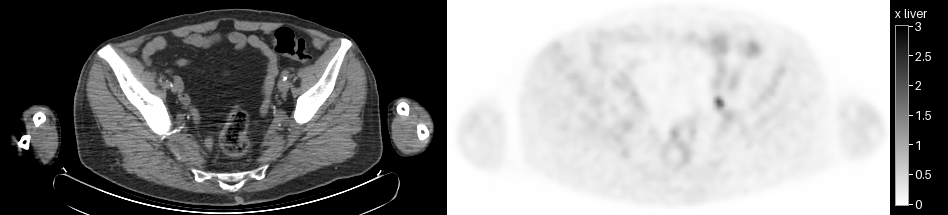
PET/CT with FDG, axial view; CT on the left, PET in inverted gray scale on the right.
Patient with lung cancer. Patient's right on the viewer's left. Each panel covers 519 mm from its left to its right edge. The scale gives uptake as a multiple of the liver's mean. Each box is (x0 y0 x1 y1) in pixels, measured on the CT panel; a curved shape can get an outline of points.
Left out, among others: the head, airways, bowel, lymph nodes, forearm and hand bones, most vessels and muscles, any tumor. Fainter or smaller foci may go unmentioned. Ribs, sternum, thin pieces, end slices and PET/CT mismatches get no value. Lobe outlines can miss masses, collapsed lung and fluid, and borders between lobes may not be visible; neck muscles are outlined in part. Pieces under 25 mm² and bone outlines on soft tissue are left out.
The slice passes through the pelvis.
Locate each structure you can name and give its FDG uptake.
| Structure | Location | Uptake |
|---|---|---|
| left iliac artery | (280 71 287 80) | - |
| right iliac artery | (166 81 171 87) | - |
| left iliac vein | (277 79 288 93) | - |
| right iliac vein | (171 83 179 92) | - |
| left gluteus maximus | (266 120 357 185) | mean uptake 0.2 times the liver's |
| right gluteus maximus | (105 133 193 188) | mean uptake 0.2 times the liver's |
| left gluteus medius | outline 356,65 363,77 363,96 355,119 308,135 308,131 344,93 349,75 | mean uptake 0.3 times the liver's |
| right gluteus medius | outline 93,74 100,76 109,95 149,134 148,137 128,130 109,131 99,123 87,90 88,80 | mean uptake 0.3 times the liver's |
| left gluteus minimus | outline 348,53 353,57 355,65 337,99 320,113 320,106 332,91 341,62 | mean uptake 0.3 times the liver's |
| right gluteus minimus | outline 102,63 108,66 119,87 141,114 142,120 130,113 110,91 101,71 | mean uptake 0.3 times the liver's |
| left iliopsoas | outline 333,44 338,47 333,59 314,84 298,93 296,83 291,82 291,77 314,62 | mean uptake 0.2 times the liver's |
| right iliopsoas | (127 60 165 97) | mean uptake 0.3 times the liver's |
| left ilium | outline 343,39 348,40 350,46 340,63 330,93 306,122 297,122 297,100 321,79 | mean uptake 0.4 times the liver's |
| right ilium | outline 107,45 131,75 160,100 167,115 169,134 162,136 154,131 128,99 111,66 98,55 | mean uptake 0.4 times the liver's |
| sacrum | outline 263,166 266,168 261,178 247,176 235,190 223,188 214,177 198,181 192,171 235,174 | mean uptake 0.3 times the liver's |